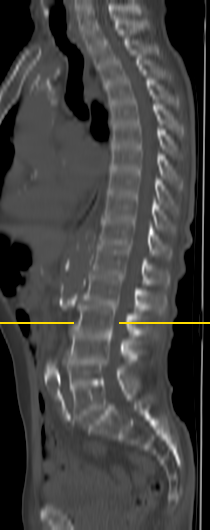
Sagittal CT along the spine; the yellow line, broken over the vertebra, marks the level of the next picture.
The line runs through the body of L2.
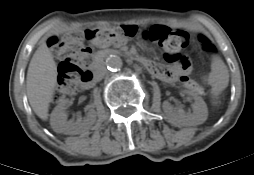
CT, axial slice, soft-tissue window.
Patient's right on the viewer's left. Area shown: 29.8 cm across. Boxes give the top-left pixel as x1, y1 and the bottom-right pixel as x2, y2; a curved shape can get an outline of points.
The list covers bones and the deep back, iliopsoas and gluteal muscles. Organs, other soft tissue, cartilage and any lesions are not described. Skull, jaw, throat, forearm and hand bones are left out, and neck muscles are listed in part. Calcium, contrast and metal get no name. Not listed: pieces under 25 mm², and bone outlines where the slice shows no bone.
[{"structure": "L2", "location": "outline 119,76 133,76 144,94 141,107 161,117 147,121 133,119 130,122 133,148 129,148 126,125 121,121 114,121 105,101 106,86"}, {"structure": "left rib 10", "location": "x1=228 y1=60 x2=233 y2=70"}, {"structure": "left rib 11", "location": "x1=231 y1=87 x2=234 y2=99"}, {"structure": "right rib 9", "location": "x1=24 y1=47 x2=29 y2=56"}, {"structure": "right rib 10", "location": "x1=20 y1=70 x2=23 y2=82"}, {"structure": "right rib 11", "location": "x1=23 y1=97 x2=30 y2=112"}, {"structure": "right rib 12", "location": "x1=44 y1=130 x2=51 y2=136"}, {"structure": "left paraspinal muscles", "location": "x1=135 y1=123 x2=187 y2=150"}, {"structure": "right paraspinal muscles", "location": "x1=67 y1=128 x2=126 y2=154"}, {"structure": "left psoas muscle", "location": "x1=152 y1=86 x2=158 y2=110"}, {"structure": "right psoas muscle", "location": "x1=94 y1=94 x2=104 y2=118"}]